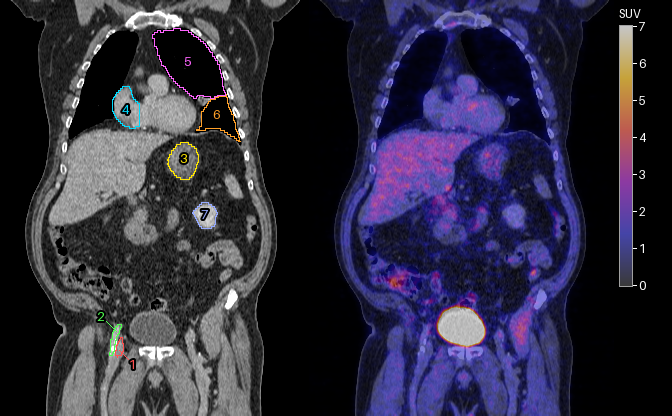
FDG PET/CT, coronal view; CT on the left, PET fused with CT on the right.
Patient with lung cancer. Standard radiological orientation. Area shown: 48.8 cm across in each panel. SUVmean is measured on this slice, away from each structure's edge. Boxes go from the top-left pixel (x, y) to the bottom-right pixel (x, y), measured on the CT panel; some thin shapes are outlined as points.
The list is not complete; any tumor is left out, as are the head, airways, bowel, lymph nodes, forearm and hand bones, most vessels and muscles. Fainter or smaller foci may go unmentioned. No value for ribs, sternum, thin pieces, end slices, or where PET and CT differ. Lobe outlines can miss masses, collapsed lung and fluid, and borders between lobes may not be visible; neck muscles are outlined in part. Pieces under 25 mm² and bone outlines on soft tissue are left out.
The plane lies in the middle of the trunk.
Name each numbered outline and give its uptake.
1: right femoral vein
2: right external iliac or femoral artery
3: stomach, SUVmean 1.8, below the liver
4: right atrium, SUVmean 1.3, below the liver
5: left upper lobe, SUVmean 0.3, well below the liver
6: left lower lobe, SUVmean 0.3, well below the liver
7: left kidney
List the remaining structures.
Urinary bladder: (131, 313) to (175, 346); peak above SUV 7, the top of the scale
Liver: (49, 129) to (170, 224); SUVmean 2.2
Right lower lobe: outline (86, 120) (100, 121) (93, 123) (92, 125) (84, 126) (75, 134) (69, 136) (69, 127) (78, 126) (81, 122) (85, 122)
Right middle lobe: (70, 84) to (121, 126); SUVmean 0.4, well below the liver
Right upper lobe: (83, 32) to (137, 85); SUVmean 0.3, well below the liver
Pancreas: (133, 210) to (145, 222)
Spleen: (224, 172) to (242, 198); SUVmean 0.9, below the liver
Myocardium: (151, 94) to (197, 132); SUVmean 1.3, below the liver
Left ventricle: (159, 99) to (190, 126); SUVmean 1.7, below the liver
Right ventricle: (140, 103) to (153, 126); SUVmean 1.8, below the liver
Aorta: (135, 67) to (142, 76) and (143, 96) to (149, 102) and (140, 90) to (144, 93)
Left external iliac or femoral artery: (188, 326) to (194, 338)
Left external iliac or femoral vein: (185, 332) to (195, 357); SUVmean 1.1, below the liver
Inferior vena cava: (124, 186) to (137, 205)
Portal and splenic vein: (102, 193) to (111, 196) and (203, 189) to (207, 192)
Main pulmonary artery: (148, 75) to (167, 95); SUVmean 1.8, below the liver
Left iliopsoas: (199, 296) to (226, 357); SUVmean 2.3
Right iliopsoas: (95, 326) to (102, 338)
Left pubic bone: (157, 347) to (173, 361); SUVmean 1.7
Left ilium: (225, 289) to (236, 308); SUVmean 1.4
Right pubic bone near the pubic tubercle: (138, 347) to (153, 359); SUVmean 1.6
Sternum: (133, 11) to (166, 27)
Right ribs: (106, 30) to (113, 36) and (93, 45) to (99, 53) and (82, 62) to (89, 68) and (77, 79) to (83, 87) and (72, 97) to (78, 108) and (66, 116) to (71, 126) and (62, 142) to (65, 151) and (61, 163) to (64, 171)
Left ribs: (173, 15) to (181, 25) and (191, 28) to (200, 36) and (207, 41) to (215, 50) and (216, 54) to (223, 61) and (222, 71) to (227, 80) and (227, 88) to (231, 98) and (232, 107) to (238, 117) and (238, 127) to (244, 138) and (245, 150) to (247, 158) and (248, 180) to (252, 188)
Increased uptake in or close to the urinary bladder lies at (127, 305) to (175, 346); peak above SUV 7, the top of the scale.
There is also increased uptake at (81, 279) to (86, 286) (peak SUV 4.3 in this picture), outside the named organs.